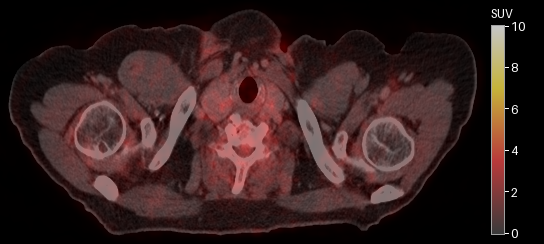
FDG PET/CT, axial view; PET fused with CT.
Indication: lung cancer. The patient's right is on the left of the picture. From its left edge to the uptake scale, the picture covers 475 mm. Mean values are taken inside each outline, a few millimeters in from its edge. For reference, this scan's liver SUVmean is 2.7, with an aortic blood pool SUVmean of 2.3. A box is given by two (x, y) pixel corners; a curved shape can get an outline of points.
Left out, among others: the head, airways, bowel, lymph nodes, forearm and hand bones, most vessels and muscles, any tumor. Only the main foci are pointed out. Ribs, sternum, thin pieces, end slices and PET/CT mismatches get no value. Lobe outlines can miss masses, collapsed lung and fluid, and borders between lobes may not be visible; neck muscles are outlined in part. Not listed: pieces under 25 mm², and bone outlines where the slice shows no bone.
Level of the lower cervical spine.
Left lobe of the thyroid (263, 84)-(283, 115): mean SUV 1.9, below the liver. The right lobe of the thyroid is at (222, 82)-(229, 93). Left paraspinal muscles (part), (248, 161)-(274, 194), mean SUV 1.6. Right paraspinal muscles (part) (203, 160)-(231, 191): mean SUV 1.6. The left clavicle is at outline (298, 99) (311, 110) (331, 158) (344, 169) (345, 177) (341, 183) (332, 181) (320, 168) (298, 116), mean SUV 0.6. The right clavicle is at outline (189, 87) (195, 90) (193, 107) (165, 161) (159, 167) (149, 169) (148, 161) (165, 142) (174, 108), mean SUV 0.8. The left humerus is at (362, 117)-(413, 171), mean SUV 0.7. Right humerus, (74, 101)-(125, 159), mean SUV 0.9. Left scapula, outline (340, 133) (346, 134) (346, 154) (354, 159) (362, 156) (376, 172) (352, 166) (344, 168) (334, 161) (330, 149) and (371, 185)-(401, 203), mean SUV 0.7. The right scapula is at (112, 119)-(156, 161) and (94, 175)-(117, 200), mean SUV 1.0. The cervical vertebrae (parts of two levels) are at (226, 114)-(267, 142) and outline (226, 132) (241, 141) (238, 145) (230, 144) (240, 158) (251, 156) (257, 146) (246, 141) (262, 132) (265, 132) (261, 138) (263, 146) (278, 147) (250, 164) (238, 193) (232, 193) (237, 174) (234, 161) (220, 156) (209, 146) (211, 143) (227, 144), mean SUV 2.4.